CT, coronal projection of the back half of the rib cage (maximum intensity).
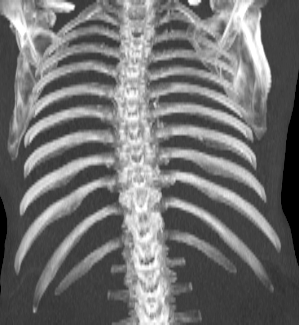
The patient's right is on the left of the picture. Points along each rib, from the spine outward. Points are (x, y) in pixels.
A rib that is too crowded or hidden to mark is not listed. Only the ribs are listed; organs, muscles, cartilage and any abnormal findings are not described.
Right 1st rib: (108, 7) (87, 9)
Right 2nd rib: (108, 17) (66, 28)
Right 3rd rib: (108, 32) (87, 31)
Right 4th rib: (107, 50) (86, 48) (65, 52)
Right 5th rib: (105, 67) (84, 66) (63, 71)
Right 6th rib: (102, 90) (81, 89) (60, 94)
Right 7th rib: (102, 112) (81, 111) (61, 118)
Right 8th rib: (104, 135) (83, 135) (64, 143)
Right 9th rib: (107, 158) (86, 162) (66, 174)
Right 10th rib: (108, 182) (88, 188) (69, 204)
Right 11th rib: (111, 209) (91, 219) (73, 237)
Right 12th rib: (115, 243) (96, 255) (76, 271)
Left 1st rib: (167, 6) (187, 10)
Left 2nd rib: (166, 17) (187, 19)
Left 3rd rib: (166, 35) (185, 38)
Left 4th rib: (165, 55) (186, 54)
Left 5th rib: (162, 72) (183, 70) (204, 75)
Left 6th rib: (160, 90) (181, 86) (202, 92)
Left 7th rib: (160, 108) (181, 107) (202, 111)
Left 8th rib: (162, 129) (183, 130) (205, 136)
Left 9th rib: (165, 154) (185, 154) (207, 164)
Left 10th rib: (166, 177) (187, 178) (209, 189)
Left 11th rib: (169, 201) (190, 208) (213, 222)
Left 12th rib: (173, 235) (194, 240) (217, 255)